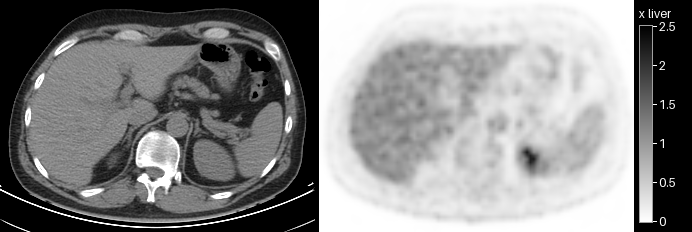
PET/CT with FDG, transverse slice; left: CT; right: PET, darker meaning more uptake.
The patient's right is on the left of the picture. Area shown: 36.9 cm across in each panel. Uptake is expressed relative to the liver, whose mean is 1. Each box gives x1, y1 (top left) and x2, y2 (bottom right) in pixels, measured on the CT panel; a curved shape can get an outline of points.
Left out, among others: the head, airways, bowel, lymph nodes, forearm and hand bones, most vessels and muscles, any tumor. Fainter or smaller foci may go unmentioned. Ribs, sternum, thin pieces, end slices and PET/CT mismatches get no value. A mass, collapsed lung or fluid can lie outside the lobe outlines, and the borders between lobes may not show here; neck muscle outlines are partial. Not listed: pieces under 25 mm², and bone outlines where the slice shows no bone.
The slice passes through the abdomen.
On this slice:
- Left adrenal: x1=194 y1=123 x2=205 y2=134
- Right adrenal: x1=122 y1=126 x2=137 y2=145
- Left kidney: x1=193 y1=140 x2=233 y2=180; about 1.3 x liver
- Liver: x1=30 y1=41 x2=201 y2=185; here 1.0 times the whole liver's mean
- Pancreas: x1=175 y1=76 x2=212 y2=98 and outline 206,112 210,114 213,121 224,123 225,125 228,123 230,125 230,131 234,133 234,136 227,134 224,129 211,127 213,122 204,117 204,113; about 0.5 x liver
- Spleen: x1=234 y1=101 x2=281 y2=176; about 0.7 x liver
- Stomach with its contents: x1=188 y1=41 x2=240 y2=91; about 0.5 x liver
- Aorta: x1=166 y1=114 x2=188 y2=136; about 0.8 x liver
- IVC: x1=127 y1=107 x2=157 y2=125; about 0.8 x liver
- Portal or splenic vein: x1=202 y1=113 x2=221 y2=135 and x1=124 y1=84 x2=133 y2=95 and x1=125 y1=67 x2=128 y2=74
- Left paraspinal muscles: x1=156 y1=188 x2=207 y2=210; about 0.3 x liver
- Right paraspinal muscles: x1=98 y1=182 x2=146 y2=204; about 0.3 x liver
- Vertebrae (parts of two levels): x1=136 y1=132 x2=157 y2=167 and x1=159 y1=136 x2=179 y2=184 and outline 139,177 145,177 151,182 166,182 167,186 157,186 152,194 153,200 150,201 147,200 147,187 143,182 138,180
- Right ribs: x1=55 y1=41 x2=73 y2=55 and x1=35 y1=74 x2=43 y2=88 and x1=25 y1=109 x2=29 y2=125 and x1=34 y1=159 x2=47 y2=178 and x1=81 y1=189 x2=102 y2=195
- Left ribs: x1=269 y1=45 x2=279 y2=59 and x1=285 y1=81 x2=289 y2=95 and x1=285 y1=117 x2=291 y2=132 and x1=261 y1=160 x2=275 y2=176 and x1=175 y1=173 x2=179 y2=179 and x1=211 y1=192 x2=231 y2=198
Increased uptake in or close to the left kidney lies at x1=206 y1=151 x2=215 y2=163; up to 2.2 x liver.